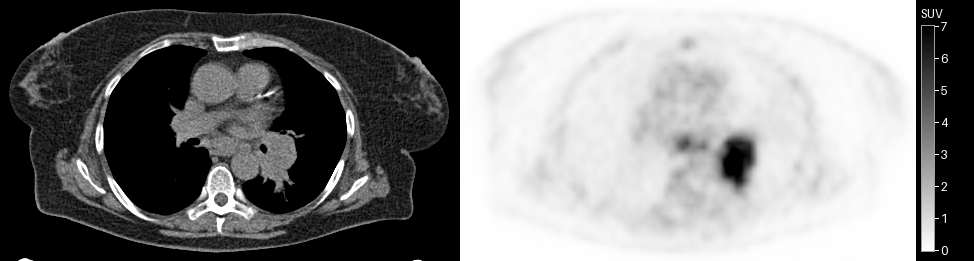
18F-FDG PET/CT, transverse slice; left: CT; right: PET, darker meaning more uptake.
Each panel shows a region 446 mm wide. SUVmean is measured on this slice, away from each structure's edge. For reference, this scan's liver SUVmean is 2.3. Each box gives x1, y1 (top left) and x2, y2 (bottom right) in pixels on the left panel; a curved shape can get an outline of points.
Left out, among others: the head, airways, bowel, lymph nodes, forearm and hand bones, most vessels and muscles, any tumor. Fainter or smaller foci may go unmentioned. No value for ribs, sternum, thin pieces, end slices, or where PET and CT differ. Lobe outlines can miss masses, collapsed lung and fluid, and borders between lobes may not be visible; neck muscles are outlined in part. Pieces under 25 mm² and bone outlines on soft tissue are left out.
The slice passes through the chest.
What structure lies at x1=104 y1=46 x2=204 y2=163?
Right upper lobe, SUVmean 0.5, well below the liver.
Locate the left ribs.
At x1=325 y1=73 x2=340 y2=89 and x1=347 y1=110 x2=354 y2=135 and x1=313 y1=161 x2=343 y2=208 and x1=236 y1=189 x2=255 y2=211.
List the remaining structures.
Left deep back muscles: x1=224 y1=215 x2=261 y2=232; SUVmean 0.9
Left lower lobe: x1=244 y1=158 x2=332 y2=212; SUVmean 0.8, well below the liver
Left upper lobe: x1=244 y1=47 x2=346 y2=169; SUVmean 0.6, well below the liver
Right ribs: x1=139 y1=41 x2=167 y2=57 and x1=105 y1=76 x2=120 y2=95 and x1=96 y1=126 x2=103 y2=152 and outline 108,178 115,181 127,199 142,215 155,220 144,219 130,211 114,194 and x1=197 y1=190 x2=205 y2=204
Right lower lobe: x1=110 y1=141 x2=210 y2=214; SUVmean 0.7, well below the liver
Pulmonary artery: x1=238 y1=66 x2=267 y2=98 and x1=179 y1=110 x2=223 y2=137; SUVmean 1.8, below the liver
Sternum: x1=214 y1=37 x2=240 y2=50
Right scapula: x1=77 y1=161 x2=103 y2=192
Left scapula: x1=341 y1=177 x2=366 y2=198
Aorta: x1=193 y1=64 x2=234 y2=102 and x1=231 y1=149 x2=258 y2=180; SUVmean 1.6, below the liver
Vertebrae (parts of two levels): outline 216,167 224,167 232,176 232,199 252,212 249,219 235,211 216,212 212,209 190,219 188,213 208,199 208,175 and x1=218 y1=218 x2=223 y2=229; SUVmean 1.8
Right deep back muscles: x1=182 y1=213 x2=215 y2=232; SUVmean 1.5
There is a focus of increased uptake in the chest, left of the midline, next to the left lower lobe and the aorta (peak above SUV 7, the top of the scale), at x1=258 y1=135 x2=295 y2=190. Focal uptake in the chest, near the midline, next to the aorta, at x1=216 y1=135 x2=245 y2=151: peak SUV 5.0 in this picture.